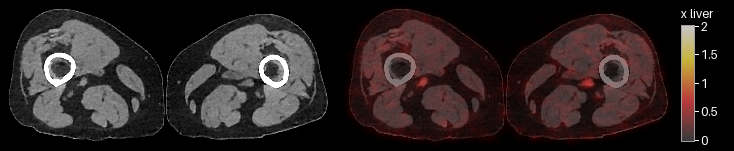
PET/CT with FDG, axial view; left: CT; right: fused PET/CT.
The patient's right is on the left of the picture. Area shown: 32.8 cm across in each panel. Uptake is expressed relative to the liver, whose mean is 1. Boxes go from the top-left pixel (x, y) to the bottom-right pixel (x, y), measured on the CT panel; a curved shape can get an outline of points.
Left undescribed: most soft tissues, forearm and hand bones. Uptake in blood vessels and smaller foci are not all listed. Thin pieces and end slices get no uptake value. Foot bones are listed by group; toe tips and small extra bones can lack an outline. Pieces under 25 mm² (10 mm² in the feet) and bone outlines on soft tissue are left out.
Thigh level.
On this slice:
Left femur: (259, 54) to (289, 87); mean uptake 0.1 times the liver's
Right femur: (44, 51) to (76, 86); mean uptake 0.1 times the liver's